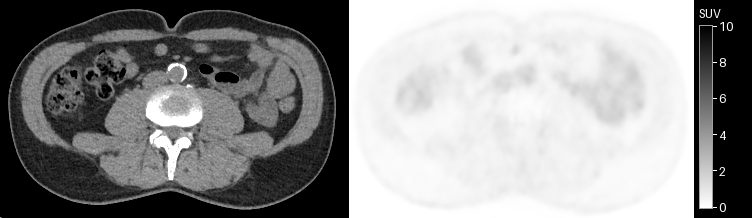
FDG PET/CT, axial view; CT on the left, PET in inverted gray scale on the right.
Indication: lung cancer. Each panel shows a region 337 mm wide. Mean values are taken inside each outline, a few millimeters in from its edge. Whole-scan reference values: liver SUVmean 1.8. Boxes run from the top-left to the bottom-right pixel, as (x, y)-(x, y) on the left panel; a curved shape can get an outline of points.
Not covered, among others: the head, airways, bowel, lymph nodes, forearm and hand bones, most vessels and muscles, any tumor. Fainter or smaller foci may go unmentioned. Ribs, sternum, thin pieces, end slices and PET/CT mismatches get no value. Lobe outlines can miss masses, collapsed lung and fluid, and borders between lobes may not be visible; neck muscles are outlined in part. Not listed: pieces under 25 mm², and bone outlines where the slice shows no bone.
The slice passes through the abdomen.
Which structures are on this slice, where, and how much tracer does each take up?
On this slice:
Aorta: (168, 64)-(185, 80); SUVmean 1.5, below the liver
Inferior vena cava: (143, 71)-(165, 86); SUVmean 1.3, below the liver
Left deep back muscles: (179, 144)-(244, 188); SUVmean 0.5
Right deep back muscles: (102, 147)-(164, 186); SUVmean 0.5
Left psoas: (203, 90)-(241, 134); SUVmean 0.5
Right psoas: (106, 90)-(145, 135); SUVmean 0.6
Vertebrae (parts of two levels): (146, 100)-(200, 126) and (150, 131)-(159, 142) and outline (160, 136) (166, 137) (171, 145) (183, 137) (189, 142) (176, 156) (171, 179) (168, 176) (168, 153) (155, 141)